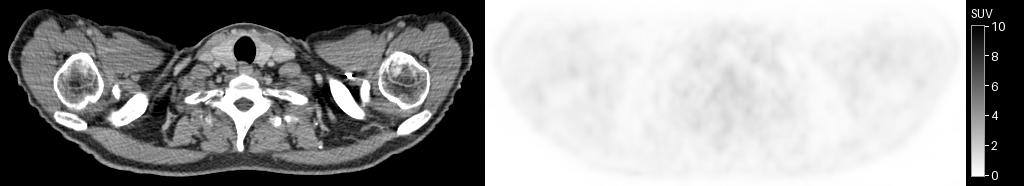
[18F]FDG PET/CT, axial slice; CT on the left, PET in inverted gray scale on the right.
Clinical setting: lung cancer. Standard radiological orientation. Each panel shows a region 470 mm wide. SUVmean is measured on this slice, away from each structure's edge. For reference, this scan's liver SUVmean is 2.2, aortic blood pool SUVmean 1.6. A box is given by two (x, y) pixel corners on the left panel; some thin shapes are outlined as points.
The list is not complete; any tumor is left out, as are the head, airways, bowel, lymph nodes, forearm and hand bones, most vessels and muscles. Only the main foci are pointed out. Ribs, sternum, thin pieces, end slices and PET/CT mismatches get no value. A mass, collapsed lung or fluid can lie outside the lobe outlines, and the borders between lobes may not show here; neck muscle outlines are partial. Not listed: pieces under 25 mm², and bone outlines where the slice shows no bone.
Lower neck and top of the chest.
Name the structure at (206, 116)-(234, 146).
Right paraspinal muscles, mean SUV 0.8.
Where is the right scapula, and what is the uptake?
At (54, 111)-(85, 130) and (113, 85)-(120, 100); mean SUV 0.5.
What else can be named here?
Left paraspinal muscles: (249, 119)-(282, 149); mean SUV 0.8
Left ribs: (267, 90)-(306, 103) and (284, 115)-(296, 121)
Left humerus: (378, 52)-(429, 109); mean SUV 0.6
Left scapula: (398, 111)-(429, 135) and (359, 80)-(369, 113); mean SUV 0.4
Right rib: (185, 90)-(222, 103)
Left clavicle: (331, 80)-(364, 117); mean SUV 0.3
Vertebrae (parts of three levels): (230, 75)-(257, 85) and outline (230, 87) (236, 90) (257, 87) (260, 94) (271, 101) (262, 114) (252, 119) (243, 136) (242, 149) (236, 145) (238, 130) (235, 119) (223, 109) (206, 103) (209, 99) (222, 99) and (270, 116)-(280, 125); mean SUV 1.3
Left lobe of the thyroid: (255, 40)-(272, 66); mean SUV 0.9, below the liver
Right lobe of the thyroid: (212, 41)-(235, 68); mean SUV 1.0, below the liver
Right humerus: (53, 53)-(103, 111); mean SUV 0.7
Right clavicle: (110, 92)-(148, 124); mean SUV 0.5